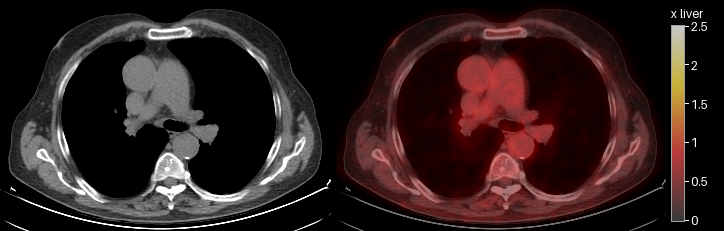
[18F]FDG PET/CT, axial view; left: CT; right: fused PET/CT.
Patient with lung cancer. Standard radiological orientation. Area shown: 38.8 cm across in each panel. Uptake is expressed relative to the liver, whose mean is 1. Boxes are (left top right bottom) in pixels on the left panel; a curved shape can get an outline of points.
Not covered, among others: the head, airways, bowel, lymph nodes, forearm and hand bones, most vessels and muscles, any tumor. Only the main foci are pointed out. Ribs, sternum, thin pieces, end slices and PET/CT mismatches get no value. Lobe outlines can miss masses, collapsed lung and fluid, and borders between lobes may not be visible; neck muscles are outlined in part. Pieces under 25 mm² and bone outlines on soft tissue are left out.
The slice passes through the chest.
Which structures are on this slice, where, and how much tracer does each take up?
Anatomy and uptake:
Left lower lobe: (189 136 271 194); mean uptake 0.2 times the liver's
Right lower lobe: (78 129 168 196); mean uptake 0.2 times the liver's
Right middle lobe: (74 104 104 141)
Left upper lobe: (169 38 274 137); mean uptake 0.2 times the liver's
Right upper lobe: (62 41 143 160); mean uptake 0.1 times the liver's
Aorta: (124 58 153 91) and (172 133 198 158); mean uptake 0.7 times the liver's
Pulmonary artery: (138 62 190 120) and (193 126 216 140); mean uptake 0.8 times the liver's
Left deep back muscles: (175 193 203 208); mean uptake 0.4 times the liver's
Right deep back muscles: (138 195 166 209); mean uptake 0.6 times the liver's
Left scapula: outline 302,138 304,139 304,143 299,152 287,160 280,172 270,180 260,184 261,181 273,175 281,167 284,157 293,152 296,143
Right scapula: outline 40,149 46,151 66,183 71,187 83,190 85,193 81,194 65,184 60,179 53,164 37,155
Sternum: (147 27 186 40)
Vertebrae (parts of three levels): (154 153 184 180) and (172 185 182 188) and (156 186 184 199) and (168 202 173 208); mean uptake 0.7 times the liver's
Right ribs: (59 64 77 96) and (58 131 69 159) and (78 180 105 202) and (147 180 155 192)
Left ribs: (250 52 267 71) and (274 96 280 116) and (266 140 279 168) and outline 186,173 194,185 213,195 228,196 237,193 242,195 235,200 205,199 185,182